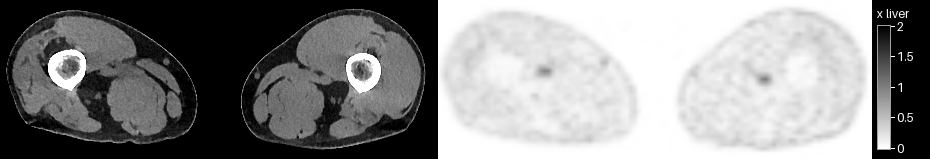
18F-FDG PET/CT, axial view; left: CT; right: PET, darker meaning more uptake.
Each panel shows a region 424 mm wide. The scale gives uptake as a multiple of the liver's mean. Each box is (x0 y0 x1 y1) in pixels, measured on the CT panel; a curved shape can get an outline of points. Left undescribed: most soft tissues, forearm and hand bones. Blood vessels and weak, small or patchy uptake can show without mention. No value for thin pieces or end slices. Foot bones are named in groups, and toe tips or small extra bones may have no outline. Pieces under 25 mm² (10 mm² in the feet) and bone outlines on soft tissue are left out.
Thighs.
Outlined structures:
- Left femur: (346 51 381 92); mean uptake 0.1 times the liver's
- Right femur: (48 48 86 89); mean uptake 0.1 times the liver's